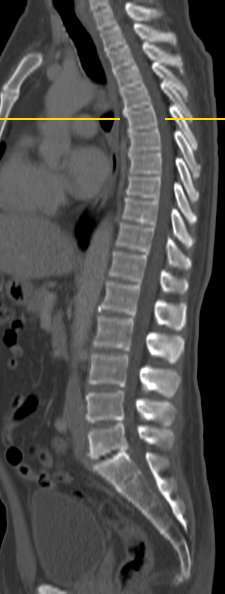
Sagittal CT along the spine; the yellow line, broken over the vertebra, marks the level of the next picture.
The line crosses the T6 vertebral body.
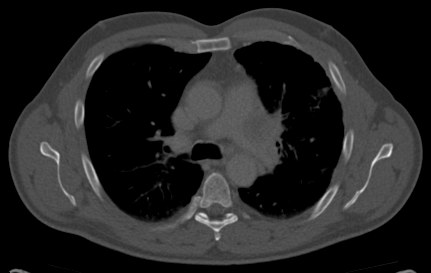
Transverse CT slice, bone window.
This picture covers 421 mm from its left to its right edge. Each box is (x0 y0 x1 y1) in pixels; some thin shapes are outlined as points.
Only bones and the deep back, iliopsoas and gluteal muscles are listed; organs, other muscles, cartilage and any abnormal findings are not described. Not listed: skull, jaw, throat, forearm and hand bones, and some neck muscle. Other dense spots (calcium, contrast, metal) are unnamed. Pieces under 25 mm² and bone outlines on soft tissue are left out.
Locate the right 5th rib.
At (75 101 83 128).
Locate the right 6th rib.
Outline 82,155 86,157 94,169 95,176 100,184 98,191 101,199 93,190 92,184 85,173.
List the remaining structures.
Left deep back muscles: (222 223 261 247)
Right deep back muscles: (170 224 211 248)
Right 7th rib: (161 204 198 230)
Left 5th rib: (343 131 352 162)
Left 3rd rib: (289 37 300 48)
Sternum: (194 37 230 51)
T6 vertebra: (199 172 231 207) and (195 214 237 231)
Left 4th rib: (329 63 345 93)
Left 6th rib: outline 335,186 337,186 337,190 328,205 317,216 307,220 315,210 318,201
Right scapula: outline 42,142 46,142 59,154 59,178 64,189 74,198 74,203 60,187 55,161 41,153 40,144
Right 4th rib: (85 55 103 77)
Left scapula: outline 386,143 392,145 391,154 374,164 366,187 354,202 345,206 364,185 373,159
Part of T5: (215 234 220 239)